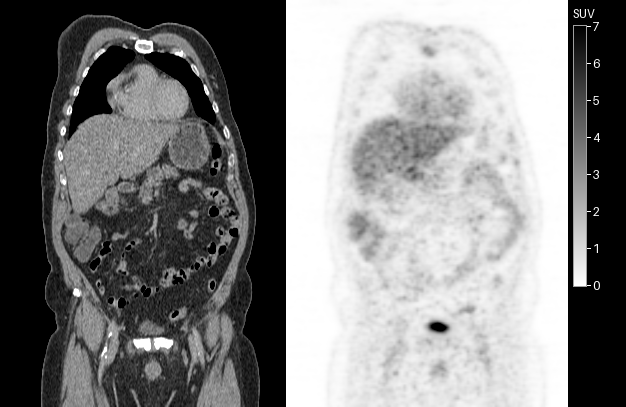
[18F]FDG PET/CT, coronal slice; left: CT; right: PET, darker meaning more uptake.
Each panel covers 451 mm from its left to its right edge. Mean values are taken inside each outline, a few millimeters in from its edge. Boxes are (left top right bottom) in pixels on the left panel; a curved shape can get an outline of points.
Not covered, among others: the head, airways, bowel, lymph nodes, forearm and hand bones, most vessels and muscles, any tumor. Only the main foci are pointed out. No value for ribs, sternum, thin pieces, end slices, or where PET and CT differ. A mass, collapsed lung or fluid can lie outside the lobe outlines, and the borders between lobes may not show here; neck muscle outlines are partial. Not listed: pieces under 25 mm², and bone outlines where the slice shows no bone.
The plane lies in the front part of the trunk.
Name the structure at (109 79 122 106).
Right atrium.
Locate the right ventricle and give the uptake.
At (120 66 160 123); SUVmean 2.0.
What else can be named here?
Left iliopsoas: (208 324 218 344)
Right middle lobe: (70 77 111 130); SUVmean 0.5
Urinary bladder: (139 324 161 333); peak above SUV 7, the top of the scale
Left femoral vein: (189 336 195 353)
Myocardium: (150 79 189 119); SUVmean 1.7
Portal and splenic vein: (154 182 160 187)
Right ilium: (74 289 78 295)
Right femoral vein: (107 328 117 357); SUVmean 1.7
Right pubic bone near the pubic tubercle: (133 339 149 350)
Right lower lobe: (69 129 72 134)
Right iliopsoas: (79 306 104 350); SUVmean 0.8
Sternum: (135 38 152 53)
Right ribs: (95 49 105 57) and (82 68 88 76) and (74 86 78 95) and (67 107 71 115) and (60 128 64 136) and (58 152 62 160) and (60 174 66 185)
Right external iliac or femoral artery: outline 112,321 113,321 114,323 113,324 113,329 111,330 111,335 110,335 109,337 106,339 106,357 101,357 102,351 104,350 104,347 106,344 106,334 107,333 107,326 108,326 109,324 112,322
Left ribs: (190 66 197 76) and (203 84 207 95) and (212 103 217 112) and (223 126 228 138) and (228 156 233 164)
Liver: (63 114 177 211); SUVmean 2.9
Left pubic bone near the pubic tubercle: (154 338 172 348)
Left ventricle: (159 84 184 115); SUVmean 2.0
Stomach: (168 122 209 170); SUVmean 1.1
Left upper lobe: outline 152,53 171,54 186,62 191,72 200,81 202,91 214,114 214,121 208,121 195,112 189,92 183,83 161,68 156,67 145,57 146,54; SUVmean 0.5
Left external iliac or femoral artery: (192 328 202 353)
Right upper lobe: (84 47 133 82); SUVmean 0.4
Pancreas: (139 165 178 203); SUVmean 1.4